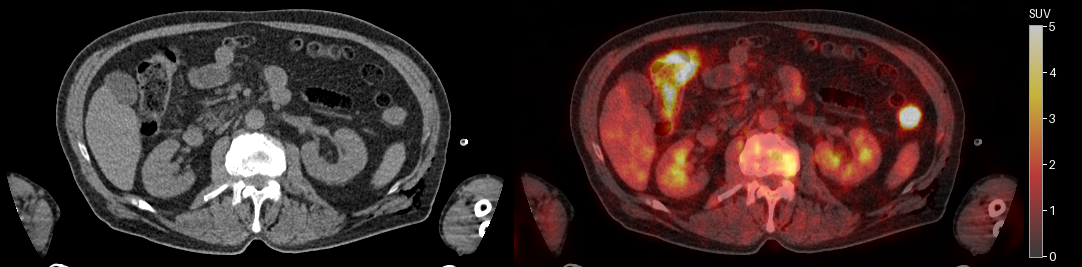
18F-FDG PET/CT, axial view; CT on the left, PET fused with CT on the right.
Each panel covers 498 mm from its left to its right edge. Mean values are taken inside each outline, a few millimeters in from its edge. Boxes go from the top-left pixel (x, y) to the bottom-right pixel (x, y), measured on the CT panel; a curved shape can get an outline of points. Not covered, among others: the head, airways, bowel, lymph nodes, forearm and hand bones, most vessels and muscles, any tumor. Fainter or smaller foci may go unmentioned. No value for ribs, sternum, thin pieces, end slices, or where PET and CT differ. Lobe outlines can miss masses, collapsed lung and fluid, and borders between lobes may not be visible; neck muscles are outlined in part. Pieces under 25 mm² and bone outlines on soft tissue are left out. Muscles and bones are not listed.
The slice passes through the abdomen.
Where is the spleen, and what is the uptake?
At (372, 144) to (404, 186); SUVmean 1.7.
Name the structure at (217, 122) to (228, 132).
Inferior vena cava.
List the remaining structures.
Aorta: (244, 108) to (263, 129); SUVmean 1.4
Gallbladder: (106, 72) to (137, 104); SUVmean 0.9
Liver: (84, 84) to (140, 189); SUVmean 1.7
Left kidney: (301, 127) to (367, 183); SUVmean 2.2
Right kidney: (141, 139) to (194, 197); SUVmean 2.3
Pancreas: (201, 104) to (225, 129); SUVmean 0.9
There is also increased uptake at (386, 107) to (405, 126) (peak above SUV 5, the top of the scale), outside the named organs. Uptake is also increased at (149, 53) to (182, 85) and (149, 83) to (160, 110) (brightest of these: peak above SUV 5, the top of the scale).